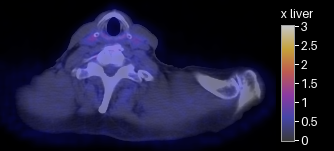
18F-FDG PET/CT, transverse slice; fused image.
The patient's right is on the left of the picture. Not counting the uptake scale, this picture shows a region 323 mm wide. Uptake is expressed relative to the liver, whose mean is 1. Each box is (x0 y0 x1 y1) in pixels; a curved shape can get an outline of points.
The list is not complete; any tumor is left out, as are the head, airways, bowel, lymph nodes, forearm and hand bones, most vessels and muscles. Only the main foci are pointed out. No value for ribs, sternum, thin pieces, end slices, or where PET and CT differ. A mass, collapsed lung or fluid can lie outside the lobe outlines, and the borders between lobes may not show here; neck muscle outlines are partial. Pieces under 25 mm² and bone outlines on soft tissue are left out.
The slice passes through the thoracic inlet.
Left deep back muscles, (112 83 135 112), mean uptake 0.5 times the liver's. Right deep back muscles, (78 80 100 106), mean uptake 0.4 times the liver's. Left clavicle: (199 76 237 97). Left scapula: (237 78 257 103). The vertebrae (parts of two levels) are at (84 46 123 63) and outline 90,64 100,67 107,77 113,77 119,69 130,66 141,80 121,77 110,94 105,110 101,112 99,108 105,94 102,78 96,74 77,77 78,70, mean uptake 0.6 times the liver's. Left rib at (137 69 153 80).